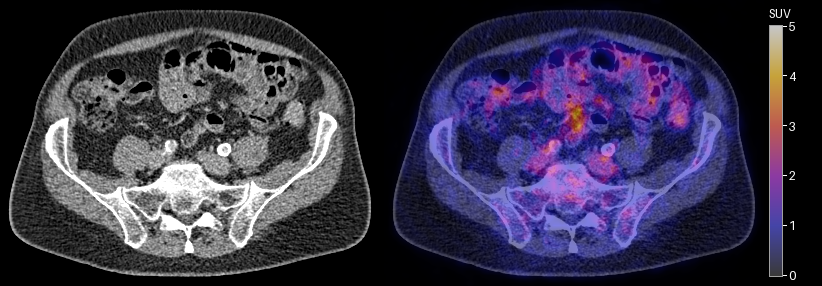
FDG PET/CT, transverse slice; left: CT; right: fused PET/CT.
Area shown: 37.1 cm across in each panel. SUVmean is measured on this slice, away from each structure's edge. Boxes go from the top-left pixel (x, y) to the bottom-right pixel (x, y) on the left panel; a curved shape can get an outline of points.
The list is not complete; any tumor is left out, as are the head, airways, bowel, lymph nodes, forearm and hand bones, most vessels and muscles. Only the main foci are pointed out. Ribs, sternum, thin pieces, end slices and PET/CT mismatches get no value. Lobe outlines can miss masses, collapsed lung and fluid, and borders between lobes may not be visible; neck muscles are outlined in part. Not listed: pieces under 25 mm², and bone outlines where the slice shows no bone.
Pelvic level.
Anatomy and uptake:
- Left iliac artery: (218, 143) to (231, 156)
- Right iliac artery: (163, 140) to (177, 154)
- Left iliac vein: (198, 152) to (232, 174); SUVmean 1.9
- Right iliac vein: (147, 150) to (165, 168); SUVmean 2.0
- Left deep back muscles: (195, 229) to (229, 256); SUVmean 0.8
- Right deep back muscles: (147, 231) to (182, 254); SUVmean 0.9
- Left gluteus medius: outline (333, 143) (339, 143) (342, 162) (328, 193) (277, 225) (265, 230) (259, 228) (259, 218) (267, 207) (290, 187) (314, 174) (326, 162); SUVmean 0.6
- Right gluteus medius: outline (42, 158) (48, 158) (70, 183) (111, 212) (120, 227) (118, 231) (87, 219) (59, 202) (44, 182); SUVmean 0.6
- Left iliacus: outline (313, 126) (314, 148) (306, 165) (277, 182) (268, 185) (259, 182) (258, 178) (276, 164) (303, 153); SUVmean 0.6
- Left psoas: (233, 135) to (266, 168); SUVmean 0.8
- Right psoas: (115, 137) to (149, 173); SUVmean 0.8
- Right iliacus: (82, 172) to (122, 190); SUVmean 0.5
- Left ilium: outline (320, 112) (326, 112) (335, 120) (325, 156) (262, 207) (252, 223) (251, 236) (238, 248) (229, 236) (230, 223) (233, 215) (249, 199) (250, 184) (274, 189) (307, 165) (315, 148); SUVmean 1.2
- Right ilium: outline (62, 117) (68, 117) (66, 154) (69, 165) (101, 194) (111, 194) (120, 187) (122, 199) (146, 232) (145, 240) (137, 248) (126, 242) (123, 226) (109, 207) (67, 176) (50, 157) (46, 135) (50, 126); SUVmean 1.1
- Sacrum: (123, 163) to (248, 220) and (161, 214) to (217, 237); SUVmean 1.4